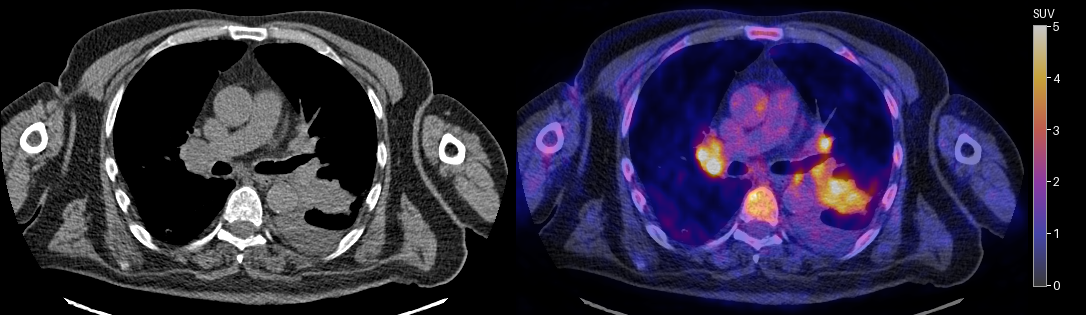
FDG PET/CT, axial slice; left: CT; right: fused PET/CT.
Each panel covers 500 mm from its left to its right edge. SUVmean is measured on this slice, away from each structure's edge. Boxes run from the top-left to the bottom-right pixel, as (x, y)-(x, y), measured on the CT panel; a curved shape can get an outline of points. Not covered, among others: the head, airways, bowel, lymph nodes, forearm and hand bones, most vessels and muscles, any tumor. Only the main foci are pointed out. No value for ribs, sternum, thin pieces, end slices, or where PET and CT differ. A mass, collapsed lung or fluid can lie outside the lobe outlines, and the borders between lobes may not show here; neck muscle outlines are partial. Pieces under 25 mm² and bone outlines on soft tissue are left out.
Thoracic level.
[{"structure": "left lower lobe", "location": "(306, 202)-(356, 229) and (297, 243)-(330, 250)"}, {"structure": "right lower lobe", "location": "(140, 177)-(234, 244)", "uptake": "SUVmean about 1.0"}, {"structure": "left upper lobe", "location": "(255, 45)-(376, 229) and (304, 212)-(311, 224)", "uptake": "SUVmean about 0.6"}, {"structure": "right upper lobe", "location": "(114, 41)-(245, 210)", "uptake": "SUVmean about 0.6"}, {"structure": "aorta", "location": "(214, 86)-(251, 125) and (266, 182)-(297, 213)", "uptake": "SUVmean about 1.9"}, {"structure": "pulmonary artery", "location": "(203, 89)-(280, 159)", "uptake": "SUVmean about 1.7"}, {"structure": "left deep back muscles", "location": "(246, 248)-(285, 270)", "uptake": "SUVmean about 0.8"}, {"structure": "right deep back muscles", "location": "(197, 243)-(234, 267)", "uptake": "SUVmean about 0.9"}, {"structure": "left humerus", "location": "(439, 134)-(465, 165)", "uptake": "SUVmean about 0.7"}, {"structure": "right humerus", "location": "(20, 122)-(47, 153)", "uptake": "SUVmean about 1.4"}, {"structure": "sternum", "location": "(230, 26)-(266, 39)"}, {"structure": "vertebrae (parts of two levels)", "location": "(224, 188)-(262, 225) and (218, 231)-(265, 248) and (237, 254)-(242, 261)", "uptake": "SUVmean about 3.4"}, {"structure": "right ribs", "location": "(148, 46)-(162, 58) and (106, 89)-(122, 136) and (106, 158)-(116, 181) and (117, 191)-(128, 211) and (198, 221)-(220, 244) and (132, 225)-(156, 248)"}, {"structure": "left ribs", "location": "(322, 49)-(341, 64) and (369, 89)-(380, 117) and (377, 144)-(385, 167) and (366, 185)-(379, 210) and outline (357, 228) (361, 229) (359, 235) (346, 249) (332, 258) (325, 258) (334, 252) (339, 247) (339, 243)"}]
Focal uptake in the chest, right of the midline, next to the right upper lobe and the pulmonary artery, at (180, 139)-(207, 176): peak over SUV 5, where the scale ends. A focus of increased uptake lies in the chest, left of the midline, next to the left upper lobe, at (302, 135)-(314, 152); peak over SUV 5, where the scale ends. Focal uptake in the chest, left of the midline, next to the left upper lobe and the left lower lobe, at (295, 161)-(349, 212): peak over SUV 5, where the scale ends. A focus of increased uptake lies in the chest, left of the midline, next to the aorta, at (278, 172)-(285, 180); peak SUV 4.5 in this picture.